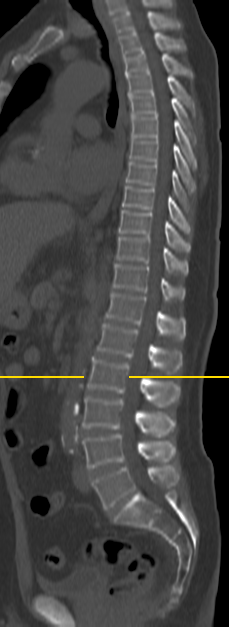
The yellow line on this side view shows where the following axial slice lies.
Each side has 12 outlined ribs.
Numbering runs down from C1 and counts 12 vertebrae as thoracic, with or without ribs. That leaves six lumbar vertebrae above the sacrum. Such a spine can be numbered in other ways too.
The slice is at L3.
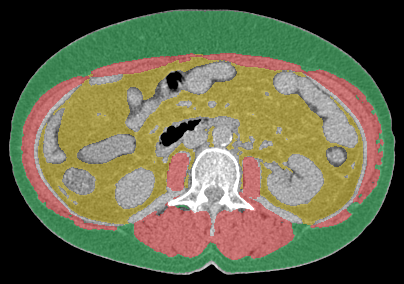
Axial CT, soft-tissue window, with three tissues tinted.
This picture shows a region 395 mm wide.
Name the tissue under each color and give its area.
Green: subcutaneous fat, 224 cm²
Red: skeletal muscle, 142 cm²
Yellow: visceral fat, 212 cm²